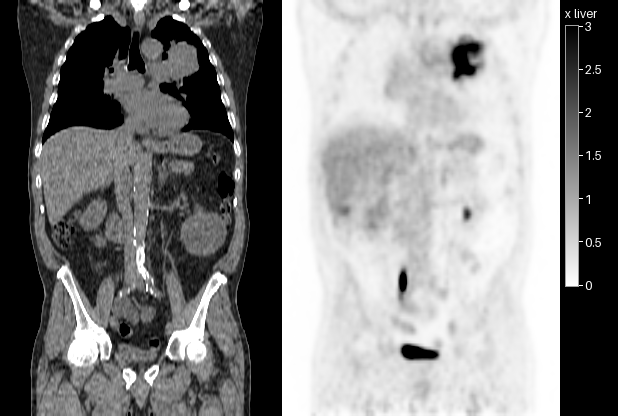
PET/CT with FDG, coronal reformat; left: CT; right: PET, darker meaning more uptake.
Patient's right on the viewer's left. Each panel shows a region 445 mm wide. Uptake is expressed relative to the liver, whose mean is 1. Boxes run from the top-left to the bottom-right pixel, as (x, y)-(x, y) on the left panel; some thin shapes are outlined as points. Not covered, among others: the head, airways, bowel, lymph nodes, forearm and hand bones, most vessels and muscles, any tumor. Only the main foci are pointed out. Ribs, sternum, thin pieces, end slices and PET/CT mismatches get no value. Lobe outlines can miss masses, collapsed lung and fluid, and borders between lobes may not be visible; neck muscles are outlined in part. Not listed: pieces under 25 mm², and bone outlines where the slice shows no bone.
The plane lies in the middle of the trunk.
The left adrenal is at (158, 166)-(167, 184). Bladder (119, 344)-(156, 359): peak above the display maximum of 3 x liver. Left kidney at (194, 200)-(203, 212) and (180, 194)-(185, 196). Right kidney: (81, 197)-(106, 230). Liver (40, 128)-(137, 224): here 1.0 times the whole liver's mean. The lower lobe of the left lung is at (182, 88)-(233, 140), about 0.2 x liver. Lower lobe of the right lung, (43, 103)-(123, 140), about 0.3 x liver. Middle lobe of the right lung (54, 84)-(115, 108): about 0.3 x liver. Upper lobe of the left lung, outline (203, 50) (206, 50) (210, 65) (213, 66) (218, 87) (208, 90) (207, 93) (200, 93) (188, 105) (185, 105) (173, 93) (165, 93) (164, 90) (161, 90) (161, 84) (171, 84) (172, 88) (184, 88) (189, 78) (194, 78) (195, 75) (198, 75) (204, 65) and (152, 16)-(198, 43), about 0.3 x liver. Upper lobe of the right lung (58, 16)-(130, 93): about 0.2 x liver. Pancreas (169, 160)-(193, 174): about 0.5 x liver. Stomach with its contents, (150, 131)-(201, 155), about 0.9 x liver. The heart muscle is at outline (167, 100) (177, 100) (178, 103) (181, 103) (188, 113) (188, 121) (181, 130) (176, 130) (175, 133) (167, 133) (166, 137) (161, 137) (161, 134) (155, 133) (153, 128) (172, 128) (173, 125) (180, 121) (180, 113) (176, 112) (176, 109) (172, 108) (171, 105) (167, 105). Left atrium, (125, 91)-(165, 127), about 0.7 x liver. Right atrium at (125, 116)-(139, 130). The left ventricle is at (155, 103)-(179, 127), about 0.6 x liver. Aorta, (133, 156)-(151, 262) and (148, 41)-(162, 55), about 0.8 x liver. Left iliac artery: (142, 272)-(160, 296) and (166, 322)-(171, 327). Right iliac artery at (120, 285)-(134, 296) and (110, 316)-(113, 321). Left common iliac vein at (137, 278)-(144, 290). The left external iliac or femoral vein is at (166, 328)-(171, 334). The right common iliac vein is at (125, 275)-(132, 287). The right iliac vein is at (110, 319)-(116, 327). The IVC is at (114, 163)-(134, 271) and (115, 122)-(133, 143), about 0.7 x liver. The pulmonary artery is at (108, 72)-(142, 90) and (150, 63)-(166, 74), about 0.7 x liver. The left gluteus medius is at (218, 288)-(234, 337), about 0.3 x liver. Right gluteus medius, (45, 291)-(62, 346), about 0.4 x liver. Left gluteus minimus (207, 297)-(223, 343): about 0.3 x liver. Right gluteus minimus, (62, 288)-(73, 337), about 0.4 x liver. Left iliopsoas muscle (167, 275)-(207, 327) and (193, 357)-(212, 381): about 0.3 x liver. Right iliopsoas muscle (77, 278)-(113, 327) and (73, 369)-(86, 384): about 0.3 x liver. Left pelvic bone outline (215, 272) (220, 272) (221, 275) (224, 275) (226, 281) (224, 284) (218, 285) (208, 300) (203, 334) (201, 337) (192, 337) (188, 341) (182, 359) (169, 359) (166, 356) (166, 350) (170, 338) (174, 332) (185, 332) (186, 328) (189, 327): about 0.4 x liver. Left pubis, (145, 366)-(157, 384), about 0.4 x liver. The right iliac bone and acetabulum are at outline (62, 266) (66, 266) (69, 269) (75, 290) (86, 315) (94, 325) (97, 325) (98, 328) (103, 328) (105, 334) (108, 335) (110, 341) (110, 356) (108, 359) (100, 359) (100, 350) (93, 343) (89, 343) (88, 340) (77, 340) (75, 337) (77, 322) (73, 300) (63, 284) (62, 278) (57, 277) (57, 272), about 0.5 x liver. Right pubis at (123, 369)-(135, 387). The left clavicle is at (180, 0)-(188, 8). The right clavicle is at (90, 0)-(99, 8). Left femur (186, 341)-(206, 362): about 0.3 x liver. Right femur, (67, 338)-(97, 365), about 0.3 x liver. Vertebra at (131, 0)-(145, 8). Right ribs at (92, 13)-(103, 21) and (76, 28)-(83, 33) and (65, 41)-(72, 46) and (58, 56)-(64, 65) and (53, 75)-(59, 83) and (50, 94)-(56, 102) and (42, 116)-(48, 130) and (35, 144)-(41, 155) and (36, 175)-(40, 187). The left ribs are at (173, 16)-(184, 21) and (191, 28)-(199, 33) and (203, 41)-(210, 46) and (210, 56)-(216, 65) and (217, 75)-(223, 83) and (222, 94)-(229, 105) and (228, 113)-(234, 127) and (234, 141)-(240, 155) and (235, 169)-(239, 180).
An area of increased uptake lies in the chest, left of the midline, next to the upper lobe of the left lung, covering (167, 38)-(201, 80); peak above the display maximum of 3 x liver.
There is also increased uptake at (117, 269)-(124, 293) (peak above the display maximum of 3 x liver), outside the named organs. Uptake is also increased at (183, 210)-(187, 218) (up to 2.6 x liver).